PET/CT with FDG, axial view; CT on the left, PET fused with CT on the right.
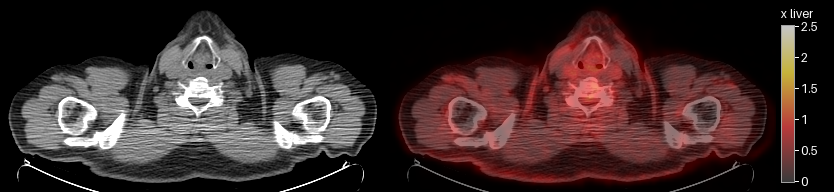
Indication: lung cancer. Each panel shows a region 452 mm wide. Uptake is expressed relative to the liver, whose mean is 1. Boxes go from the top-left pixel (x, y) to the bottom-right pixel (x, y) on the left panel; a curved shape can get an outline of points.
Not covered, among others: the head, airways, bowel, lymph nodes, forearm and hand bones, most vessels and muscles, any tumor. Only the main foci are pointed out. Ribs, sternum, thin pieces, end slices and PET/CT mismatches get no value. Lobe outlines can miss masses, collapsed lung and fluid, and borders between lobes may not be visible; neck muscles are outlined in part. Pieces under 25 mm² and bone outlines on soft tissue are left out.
Lower neck.
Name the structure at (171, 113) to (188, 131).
Right deep back muscles (part), mean uptake 0.5 times the liver's.
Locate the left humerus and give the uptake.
At (294, 96) to (330, 132); mean uptake 0.1 times the liver's.
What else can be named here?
Left scapula: (293, 129) to (321, 143)
Cervical vertebrae (parts of two levels): (173, 78) to (222, 115) and (214, 96) to (221, 100); mean uptake 0.9 times the liver's
Right clavicle: (96, 115) to (123, 147); mean uptake 0.3 times the liver's
Left deep back muscles (part): (204, 112) to (219, 132)
Right scapula: (66, 134) to (97, 145)
Left clavicle: (276, 123) to (293, 147)
Right humerus: (58, 97) to (95, 134); mean uptake 0.2 times the liver's